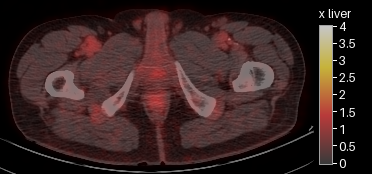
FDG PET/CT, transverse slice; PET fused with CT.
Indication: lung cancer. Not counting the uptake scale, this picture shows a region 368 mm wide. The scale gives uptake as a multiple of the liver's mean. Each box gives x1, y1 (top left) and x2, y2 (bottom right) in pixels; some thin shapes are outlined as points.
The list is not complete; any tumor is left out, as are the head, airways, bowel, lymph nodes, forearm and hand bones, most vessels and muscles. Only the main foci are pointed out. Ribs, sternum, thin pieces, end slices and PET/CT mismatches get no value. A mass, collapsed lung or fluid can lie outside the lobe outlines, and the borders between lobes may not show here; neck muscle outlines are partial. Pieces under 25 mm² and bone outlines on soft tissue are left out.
The slice passes through the pelvis.
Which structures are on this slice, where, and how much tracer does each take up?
| Structure | Location | Uptake |
|---|---|---|
| left gluteus maximus | x1=182 y1=102 x2=268 y2=147 | mean uptake 0.3 times the liver's |
| right gluteus maximus | x1=47 y1=110 x2=136 y2=149 | mean uptake 0.3 times the liver's |
| left iliopsoas | x1=230 y1=48 x2=245 y2=65 | - |
| left inferior pubic (ischiopubic) ramus and ischium | outline 175,61 195,88 214,99 214,106 207,116 199,114 190,105 180,85 | mean uptake 0.4 times the liver's |
| right inferior pubic (ischiopubic) ramus and ischium | outline 131,72 133,78 122,104 108,115 102,108 103,102 123,86 | mean uptake 0.5 times the liver's |
| left femur | x1=233 y1=61 x2=274 y2=91 | mean uptake 0.2 times the liver's |
| right femur | x1=45 y1=70 x2=83 y2=99 | mean uptake 0.3 times the liver's |